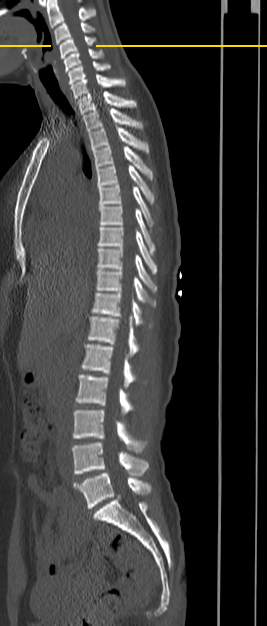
The yellow line on this side view shows where the following axial slice lies.
The line crosses the C4 vertebral body.
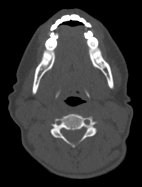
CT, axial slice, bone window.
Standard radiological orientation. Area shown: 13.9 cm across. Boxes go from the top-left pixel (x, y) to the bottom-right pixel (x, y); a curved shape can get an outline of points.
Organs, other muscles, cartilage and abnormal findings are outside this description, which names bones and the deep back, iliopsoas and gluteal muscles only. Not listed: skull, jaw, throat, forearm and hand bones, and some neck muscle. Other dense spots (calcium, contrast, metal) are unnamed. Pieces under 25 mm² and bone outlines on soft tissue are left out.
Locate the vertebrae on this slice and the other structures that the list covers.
Labeled structures:
C4 vertebra: (51, 115) to (95, 147)